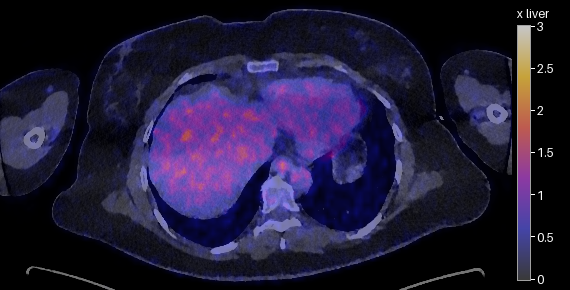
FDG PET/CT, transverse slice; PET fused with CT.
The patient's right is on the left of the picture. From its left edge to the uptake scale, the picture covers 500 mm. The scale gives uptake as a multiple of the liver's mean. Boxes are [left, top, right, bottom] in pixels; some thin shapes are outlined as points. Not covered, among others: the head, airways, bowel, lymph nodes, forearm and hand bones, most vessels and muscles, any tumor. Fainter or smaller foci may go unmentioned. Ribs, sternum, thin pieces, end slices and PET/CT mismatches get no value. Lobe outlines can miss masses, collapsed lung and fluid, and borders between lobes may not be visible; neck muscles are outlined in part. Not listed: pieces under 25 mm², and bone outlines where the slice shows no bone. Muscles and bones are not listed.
Lower chest and upper abdomen.
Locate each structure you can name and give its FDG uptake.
Structures:
- Liver: [149, 84, 284, 219]; mean uptake on this slice 1.0 times the whole liver's mean
- Left lower lobe: [302, 131, 395, 230]; mean uptake 0.3 times the liver's
- Right lower lobe: outline 266,163 269,165 268,176 258,188 257,209 240,232 225,244 209,247 186,238 163,218 156,205 152,186 160,201 183,219 190,222 221,219 232,212 250,180; mean uptake 0.3 times the liver's
- Left upper lobe: [371, 102, 393, 136]
- Spleen: [339, 160, 364, 184]
- Myocardium: [298, 94, 359, 156]
- Right ventricle: [268, 77, 347, 127]; mean uptake 0.9 times the liver's
- Aorta: [290, 167, 311, 190]; mean uptake 0.9 times the liver's
- Inferior vena cava: [252, 145, 272, 168]; mean uptake 0.9 times the liver's